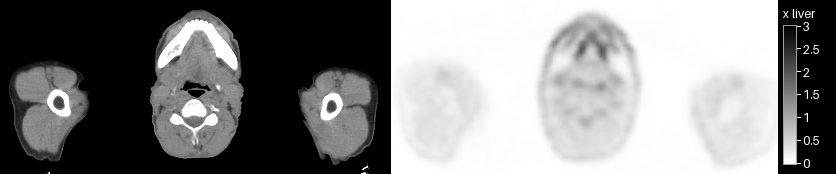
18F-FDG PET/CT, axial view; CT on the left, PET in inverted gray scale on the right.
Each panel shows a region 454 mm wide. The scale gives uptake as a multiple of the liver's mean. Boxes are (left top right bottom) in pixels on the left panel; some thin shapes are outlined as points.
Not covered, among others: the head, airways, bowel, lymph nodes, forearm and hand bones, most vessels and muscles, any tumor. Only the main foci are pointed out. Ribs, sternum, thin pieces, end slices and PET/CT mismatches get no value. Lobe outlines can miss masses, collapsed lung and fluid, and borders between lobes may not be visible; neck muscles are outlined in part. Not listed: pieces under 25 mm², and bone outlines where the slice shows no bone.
Level of the middle cervical spine.
[{"structure": "left humerus", "location": "(321 93 341 120)", "uptake": "mean uptake 0.3 times the liver's"}, {"structure": "right humerus", "location": "(48 90 70 116)", "uptake": "mean uptake 0.2 times the liver's"}, {"structure": "cervical vertebrae (parts of two levels)", "location": "(183 100 203 116) and outline 173,114 175,114 179,117 180,117 181,118 181,120 182,121 182,122 184,124 185,124 192,128 196,128 197,127 200,126 205,121 206,118 208,116 209,116 212,114 214,114 215,115 215,116 216,117 216,121 213,124 204,124 199,129 198,129 195,133 195,138 194,139 194,142 193,142 193,139 194,138 194,137 193,136 194,135 193,134 193,132 192,131 192,130 191,129 190,129 187,126 186,126 183,123 174,123 173,122 172,122 171,121 171,117"}]
Focal uptake at the level of the middle of the neck, over 4 cm in front of the spine, near the midline, at (185 33 215 59): peak uptake 2.0 times the liver's mean.